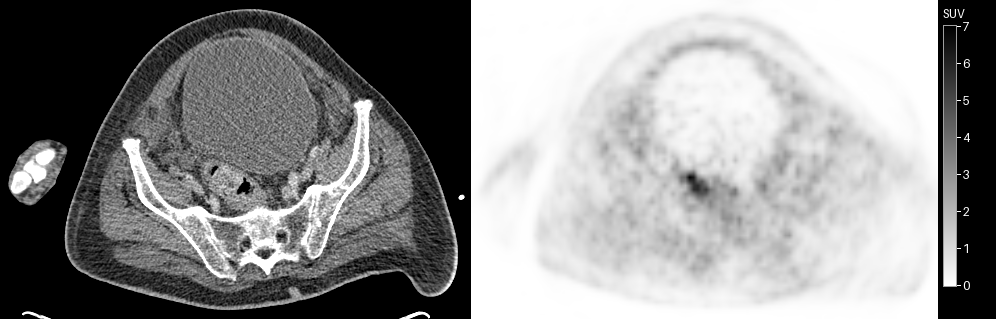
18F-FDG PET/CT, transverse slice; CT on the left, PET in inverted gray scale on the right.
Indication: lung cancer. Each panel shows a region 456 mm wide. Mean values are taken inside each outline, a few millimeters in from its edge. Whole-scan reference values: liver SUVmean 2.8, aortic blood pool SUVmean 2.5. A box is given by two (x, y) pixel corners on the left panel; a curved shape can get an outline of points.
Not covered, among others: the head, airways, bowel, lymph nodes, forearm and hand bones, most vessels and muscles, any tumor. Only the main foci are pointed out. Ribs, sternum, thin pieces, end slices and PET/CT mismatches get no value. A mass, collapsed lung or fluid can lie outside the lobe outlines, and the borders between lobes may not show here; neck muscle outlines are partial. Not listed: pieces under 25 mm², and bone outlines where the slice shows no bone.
Pelvic level.
| Structure | Location | Uptake |
|---|---|---|
| left iliac artery | (309, 144)-(318, 157) | - |
| right iliac artery | (185, 174)-(191, 182) | - |
| left iliac vein | (299, 160)-(313, 180) and (286, 100)-(289, 112) | - |
| right iliac vein | (191, 180)-(202, 194) | - |
| left deep back muscles | (275, 264)-(298, 277) | SUVmean 1.1 |
| right deep back muscles | (239, 266)-(262, 285) | SUVmean 0.8 |
| left gluteus maximus | outline (399, 215) (408, 215) (411, 220) (411, 240) (407, 245) (352, 257) (324, 273) (314, 273) (317, 264) (345, 238) (387, 223) | SUVmean 0.7 |
| right gluteus maximus | (114, 246)-(219, 286) | SUVmean 1.1 |
| left gluteus medius | outline (386, 129) (398, 138) (407, 158) (410, 178) (407, 197) (390, 213) (337, 233) (339, 221) (385, 168) | SUVmean 1.1 |
| right gluteus medius | outline (106, 175) (111, 175) (114, 188) (129, 209) (184, 238) (188, 250) (171, 250) (147, 240) (108, 236) (98, 214) (100, 189) | SUVmean 1.4 |
| left gluteus minimus | outline (371, 118) (379, 121) (385, 129) (381, 168) (361, 193) (351, 196) (352, 189) (368, 169) | SUVmean 1.2 |
| right gluteus minimus | outline (120, 157) (127, 161) (137, 196) (168, 225) (140, 213) (129, 203) (115, 173) (115, 163) | SUVmean 0.8 |
| left iliopsoas | (312, 120)-(358, 183) | SUVmean 1.4 |
| right iliopsoas | (146, 160)-(190, 205) | SUVmean 1.3 |
| left ilium | outline (359, 101) (371, 104) (368, 110) (367, 169) (339, 206) (321, 253) (311, 257) (306, 250) (306, 232) (314, 202) (311, 187) (338, 180) (348, 166) (359, 129) (356, 108) | SUVmean 1.7 |
| right ilium | outline (129, 138) (139, 141) (137, 149) (145, 171) (166, 201) (179, 209) (201, 207) (204, 210) (205, 222) (224, 255) (228, 276) (212, 273) (188, 238) (138, 196) (131, 161) (123, 146) (123, 141) | SUVmean 1.6 |
| sacrum | (203, 189)-(313, 274) | SUVmean 1.7 |
Further areas of uptake in the abdomen or pelvis: (215, 173)-(237, 195); peak SUV 6.9 in this picture.